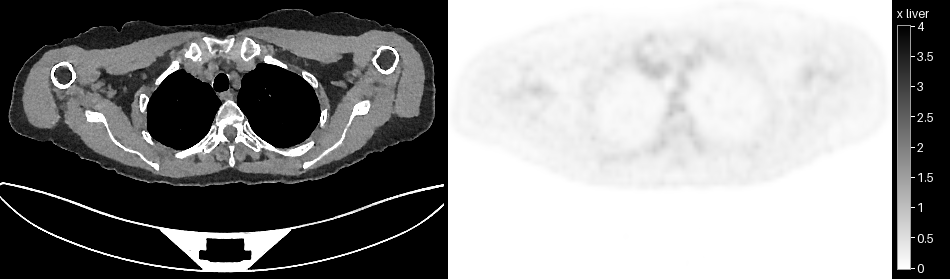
[18F]FDG PET/CT, axial view; CT on the left, PET in inverted gray scale on the right.
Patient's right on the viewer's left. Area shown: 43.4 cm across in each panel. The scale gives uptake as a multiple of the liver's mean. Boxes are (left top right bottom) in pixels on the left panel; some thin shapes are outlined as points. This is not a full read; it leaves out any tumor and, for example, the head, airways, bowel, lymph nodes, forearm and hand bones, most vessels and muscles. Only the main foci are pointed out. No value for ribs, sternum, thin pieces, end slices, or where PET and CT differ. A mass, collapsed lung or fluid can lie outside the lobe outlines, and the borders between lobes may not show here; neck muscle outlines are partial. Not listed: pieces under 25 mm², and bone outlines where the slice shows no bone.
Chest.
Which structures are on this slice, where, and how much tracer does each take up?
[{"structure": "left upper lobe", "location": "(238 63 321 147)", "uptake": "mean uptake 0.1 times the liver's"}, {"structure": "right upper lobe", "location": "(145 69 220 150)", "uptake": "mean uptake 0.1 times the liver's"}, {"structure": "left deep back muscles", "location": "(235 146 257 162)", "uptake": "mean uptake 0.3 times the liver's"}, {"structure": "right deep back muscles", "location": "(203 146 228 165)", "uptake": "mean uptake 0.3 times the liver's"}, {"structure": "left clavicle", "location": "(241 39 261 59)", "uptake": "mean uptake 0.5 times the liver's"}, {"structure": "right clavicle", "location": "(184 42 201 59)"}, {"structure": "left humerus", "location": "(373 45 398 73)", "uptake": "mean uptake 0.3 times the liver's"}, {"structure": "right humerus", "location": "(50 62 75 88)", "uptake": "mean uptake 0.2 times the liver's"}, {"structure": "left scapula", "location": "outline 360,101 369,103 367,113 353,118 343,142 338,147 305,168 304,164 307,161 315,160 339,142 350,122 354,108"}, {"structure": "right scapula", "location": "outline 87,112 98,112 103,115 112,136 124,148 132,149 141,154 145,160 157,163 157,170 137,154 122,150 103,124 93,124 87,119"}, {"structure": "sternum", "location": "(201 38 234 52)"}, {"structure": "vertebrae (parts of two levels)", "location": "(216 101 243 124) and (231 123 260 151) and (204 125 227 153) and (230 158 233 165)"}, {"structure": "right ribs", "location": "(155 53 182 83) and (140 93 148 111) and (175 125 216 157) and (143 130 151 143)"}, {"structure": "left ribs", "location": "(262 50 286 68) and (303 72 317 86) and (321 109 326 125) and (244 122 274 149) and (280 141 314 155)"}]